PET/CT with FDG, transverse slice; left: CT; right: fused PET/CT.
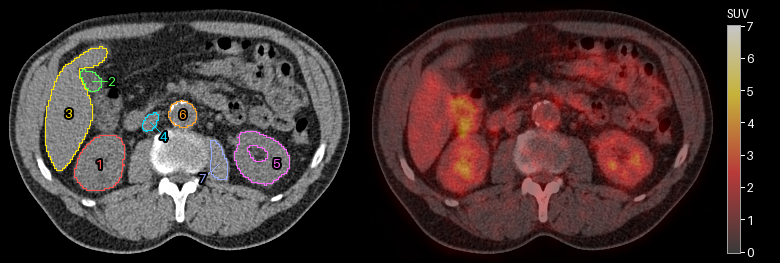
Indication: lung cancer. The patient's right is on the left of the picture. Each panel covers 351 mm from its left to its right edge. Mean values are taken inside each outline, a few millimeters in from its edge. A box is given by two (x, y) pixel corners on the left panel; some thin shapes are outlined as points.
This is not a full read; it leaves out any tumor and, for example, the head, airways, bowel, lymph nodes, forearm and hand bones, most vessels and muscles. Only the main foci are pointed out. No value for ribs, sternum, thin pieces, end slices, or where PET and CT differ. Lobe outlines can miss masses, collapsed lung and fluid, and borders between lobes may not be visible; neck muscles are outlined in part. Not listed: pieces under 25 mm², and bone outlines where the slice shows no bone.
The slice passes through the abdomen.
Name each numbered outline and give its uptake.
1: right kidney, SUVmean 2.5, above the liver
2: gallbladder, SUVmean 0.8, below the liver
3: liver, SUVmean 1.8
4: inferior vena cava
5: left kidney, SUVmean 2.3, above the liver
6: aorta, SUVmean 1.5, below the liver
7: left psoas, SUVmean 0.5
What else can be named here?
Left deep back muscles: (187, 189)-(255, 233); SUVmean 0.6
Right deep back muscles: (105, 194)-(172, 236); SUVmean 0.6
Right psoas: (130, 141)-(149, 182); SUVmean 0.7
Vertebrae (parts of two levels): (151, 131)-(173, 171) and (159, 178)-(167, 194) and (165, 181)-(195, 220); SUVmean 1.4
Right ribs: (37, 157)-(50, 177) and (82, 200)-(93, 205)
Left ribs: (313, 143)-(324, 165) and (273, 195)-(281, 200)
On PET there is increased uptake at (98, 121)-(104, 135), in or next to the right kidney (peak SUV 4.4 in this picture).